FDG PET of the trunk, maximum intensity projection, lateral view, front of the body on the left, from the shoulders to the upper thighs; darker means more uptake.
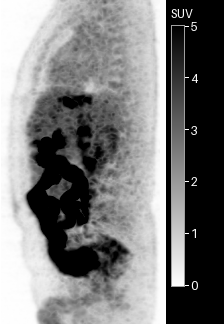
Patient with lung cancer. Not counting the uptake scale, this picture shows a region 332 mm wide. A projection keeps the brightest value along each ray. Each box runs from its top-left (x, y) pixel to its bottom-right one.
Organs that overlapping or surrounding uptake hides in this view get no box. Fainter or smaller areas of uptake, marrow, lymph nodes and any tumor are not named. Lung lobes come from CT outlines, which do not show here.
Organs that stand out:
Urinary bladder: (45, 230) to (121, 279); peak over SUV 5, where the scale ends
Kidney region: (77, 122) to (120, 183); peak over SUV 5, where the scale ends
There is a focus of increased uptake at the level of the lower chest or upper abdomen (peak over SUV 5, where the scale ends), at (61, 95) to (78, 109).
Further increased uptake at (89, 187) to (95, 200) (peak over SUV 5, where the scale ends) lies outside the named organs, though on this projection it may overlap them. There is also increased uptake at (25, 136) to (90, 248) and (118, 244) to (127, 254) on this projection (highest among them: peak over SUV 5, where the scale ends).